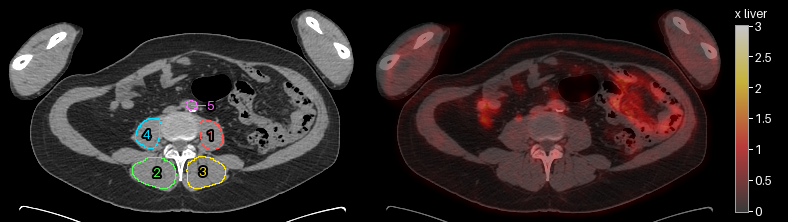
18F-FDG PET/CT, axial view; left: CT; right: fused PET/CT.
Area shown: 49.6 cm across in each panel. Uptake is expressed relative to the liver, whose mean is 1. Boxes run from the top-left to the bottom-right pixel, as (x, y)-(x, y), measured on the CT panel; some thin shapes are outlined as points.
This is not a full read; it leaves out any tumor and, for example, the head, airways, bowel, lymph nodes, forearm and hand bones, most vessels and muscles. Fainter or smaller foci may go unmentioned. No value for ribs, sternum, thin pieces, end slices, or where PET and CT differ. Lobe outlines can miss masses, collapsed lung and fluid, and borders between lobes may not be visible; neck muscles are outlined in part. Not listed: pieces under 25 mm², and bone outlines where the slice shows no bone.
The slice passes through the abdomen.
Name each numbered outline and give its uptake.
1: left psoas, mean uptake 0.2 times the liver's
2: right deep back muscles, mean uptake 0.2 times the liver's
3: left deep back muscles, mean uptake 0.2 times the liver's
4: right psoas, mean uptake 0.3 times the liver's
5: aorta
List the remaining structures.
Right common iliac artery: (180, 101)-(185, 106)
Vertebrae (parts of two levels): (164, 144)-(171, 152) and (188, 144)-(195, 150) and outline (187, 149) (195, 153) (195, 155) (188, 157) (182, 164) (181, 178) (179, 179) (180, 175) (176, 161) (173, 157) (167, 157) (166, 154) (168, 151) (174, 150) (181, 156) (182, 152); mean uptake 0.6 times the liver's